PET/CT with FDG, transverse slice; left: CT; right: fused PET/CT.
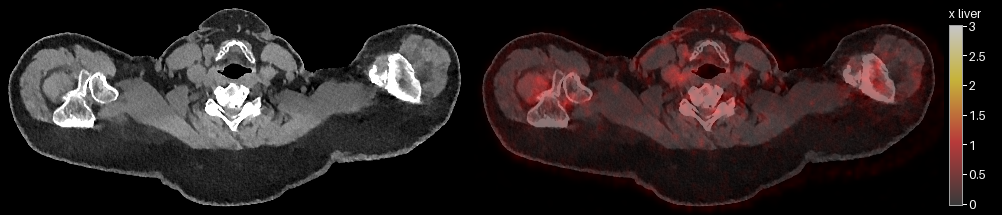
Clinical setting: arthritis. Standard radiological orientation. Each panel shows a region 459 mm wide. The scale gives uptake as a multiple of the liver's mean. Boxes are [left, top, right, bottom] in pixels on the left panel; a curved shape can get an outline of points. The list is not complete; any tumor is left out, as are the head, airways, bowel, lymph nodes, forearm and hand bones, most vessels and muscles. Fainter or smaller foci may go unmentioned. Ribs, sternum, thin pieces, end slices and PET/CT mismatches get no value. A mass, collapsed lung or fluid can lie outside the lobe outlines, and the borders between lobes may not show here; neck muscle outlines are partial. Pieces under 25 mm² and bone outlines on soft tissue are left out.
Middle of the neck.
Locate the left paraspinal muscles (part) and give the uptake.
At [242, 117, 268, 139]; about 0.2 x liver.
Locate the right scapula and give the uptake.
At [55, 73, 95, 130]; about 0.2 x liver.
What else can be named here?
Left clavicle: [371, 61, 387, 84]; about 0.3 x liver
Right paraspinal muscles (part): [198, 119, 215, 133]
Cervical vertebrae (parts of two levels): [222, 82, 239, 97] and [205, 85, 261, 120] and [208, 113, 241, 132]
Right clavicle: [88, 71, 120, 101]; about 0.4 x liver
Left scapula: [385, 55, 421, 104]; about 0.6 x liver